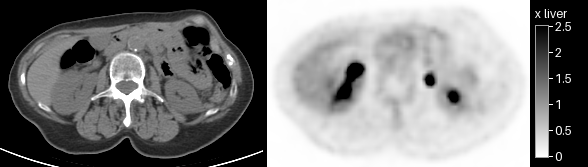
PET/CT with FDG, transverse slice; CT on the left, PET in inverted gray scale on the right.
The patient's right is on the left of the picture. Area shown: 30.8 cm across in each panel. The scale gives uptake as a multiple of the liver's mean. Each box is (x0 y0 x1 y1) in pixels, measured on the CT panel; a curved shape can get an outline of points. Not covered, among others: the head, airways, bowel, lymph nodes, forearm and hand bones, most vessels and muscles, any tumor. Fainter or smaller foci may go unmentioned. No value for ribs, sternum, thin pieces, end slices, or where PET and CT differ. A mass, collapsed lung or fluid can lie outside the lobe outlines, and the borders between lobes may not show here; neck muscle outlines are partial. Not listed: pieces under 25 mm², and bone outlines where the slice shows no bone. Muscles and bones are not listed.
Abdominal level.
| Structure | Location | Uptake |
|---|---|---|
| left kidney | (165 79 199 113) | mean uptake 1.5 times the liver's |
| right kidney | (53 72 79 107) and (85 82 91 92) | mean uptake 1.2 times the liver's |
| liver | (28 37 78 104) | mean uptake on this slice 0.9 times the whole liver's mean |
| stomach | (202 70 210 81) and (190 59 197 66) | - |
| aorta | (129 37 144 50) | - |
| inferior vena cava | (106 45 119 54) | - |
On PET there is increased uptake at (158 74 167 85) and (181 90 191 102), in or next to the left kidney (brightest of these: peak over 2.5 x liver, where the scale ends). On PET there is increased uptake at (67 63 96 101), in or next to the right kidney (peak over 2.5 x liver, where the scale ends).